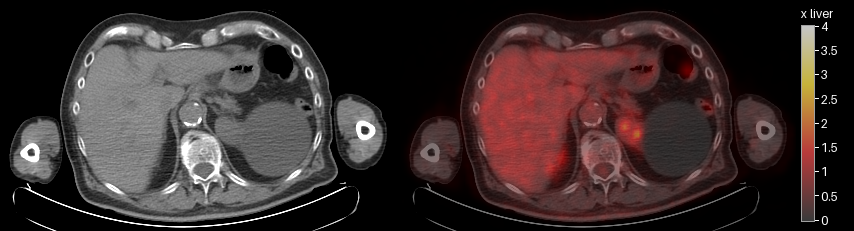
FDG PET/CT, axial view; CT on the left, PET fused with CT on the right.
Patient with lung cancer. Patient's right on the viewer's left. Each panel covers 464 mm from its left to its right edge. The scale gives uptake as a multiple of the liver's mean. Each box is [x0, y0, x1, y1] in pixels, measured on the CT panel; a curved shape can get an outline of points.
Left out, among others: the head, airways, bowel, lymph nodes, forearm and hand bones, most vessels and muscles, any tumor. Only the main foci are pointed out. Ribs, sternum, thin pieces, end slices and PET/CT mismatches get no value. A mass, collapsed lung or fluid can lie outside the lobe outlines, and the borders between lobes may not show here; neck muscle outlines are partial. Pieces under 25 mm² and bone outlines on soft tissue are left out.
The slice passes through the abdomen.
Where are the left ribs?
At [262, 28, 277, 39] and [292, 45, 301, 58] and [305, 67, 312, 79] and [315, 94, 320, 106] and [314, 132, 321, 149] and [222, 163, 248, 185] and [287, 170, 300, 180].
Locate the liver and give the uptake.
At [80, 45, 229, 191]; here 1.0 times the whole liver's mean.
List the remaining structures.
Stomach: [217, 60, 258, 91] and [203, 87, 210, 90]; mean uptake 0.6 times the liver's
Right humerus: [21, 143, 38, 162]; mean uptake 0.1 times the liver's
Sternum: [179, 43, 191, 47]
Portal and splenic vein: [213, 98, 223, 104]
Inferior vena cava: [163, 99, 176, 109]
Left humerus: [356, 120, 374, 139]; mean uptake 0.2 times the liver's
Right adrenal gland: [163, 123, 166, 139]
Pancreas: [221, 96, 241, 113]
Vertebra: [182, 135, 225, 196]; mean uptake 0.6 times the liver's
Left adrenal gland: [211, 105, 219, 113]
Left kidney: [215, 117, 244, 144]; mean uptake 1.4 times the liver's
Right deep back muscles: [146, 188, 202, 208]; mean uptake 0.3 times the liver's
Right ribs: [84, 52, 93, 66] and [78, 78, 83, 88] and [73, 103, 78, 113] and [78, 137, 85, 154] and [162, 180, 180, 193] and [105, 183, 122, 194]
Aorta: [179, 103, 202, 125]; mean uptake 0.7 times the liver's
Left deep back muscles: [210, 185, 265, 204]; mean uptake 0.3 times the liver's